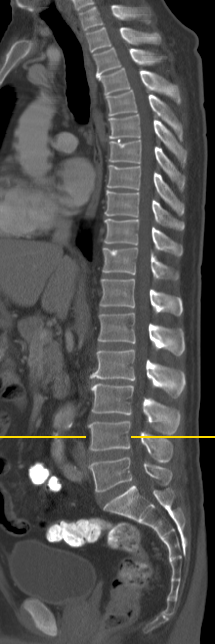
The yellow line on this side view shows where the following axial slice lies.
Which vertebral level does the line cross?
The slice is at L4.
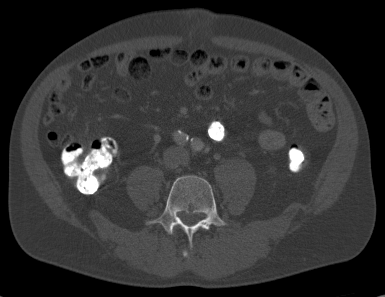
Transverse CT slice, bone window.
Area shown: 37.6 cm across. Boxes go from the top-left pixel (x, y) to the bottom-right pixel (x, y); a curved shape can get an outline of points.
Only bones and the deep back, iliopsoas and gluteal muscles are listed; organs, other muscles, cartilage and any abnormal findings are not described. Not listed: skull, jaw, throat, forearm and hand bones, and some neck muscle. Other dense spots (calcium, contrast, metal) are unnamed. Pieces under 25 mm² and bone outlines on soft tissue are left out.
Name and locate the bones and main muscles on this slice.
On this slice:
L4: (147, 175) to (225, 245)
Left paraspinal muscles: (196, 229) to (266, 275)
Right paraspinal muscles: (116, 232) to (183, 274)
Left psoas muscle: (216, 159) to (254, 214)
Right psoas muscle: (129, 167) to (163, 209)